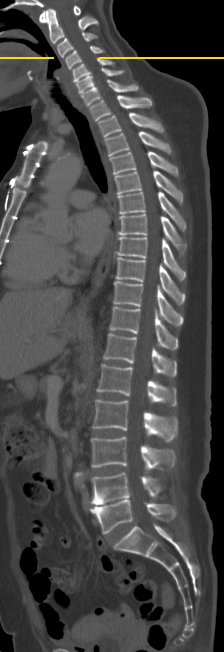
Sagittal CT along the spine; the yellow line, broken over the vertebra, marks the level of the next picture.
The slice is at C4.
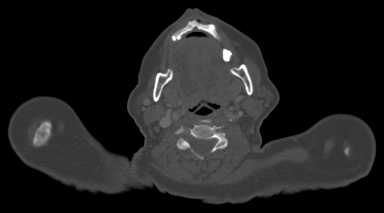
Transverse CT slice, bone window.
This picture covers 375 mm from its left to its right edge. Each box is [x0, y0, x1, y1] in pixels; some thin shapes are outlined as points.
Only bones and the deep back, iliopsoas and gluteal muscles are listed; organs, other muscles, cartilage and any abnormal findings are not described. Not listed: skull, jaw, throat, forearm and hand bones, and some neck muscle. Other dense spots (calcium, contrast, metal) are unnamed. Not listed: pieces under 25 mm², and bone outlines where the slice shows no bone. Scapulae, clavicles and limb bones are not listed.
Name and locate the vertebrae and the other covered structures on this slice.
Structures:
C4 vertebra: [191, 125, 228, 150] and [175, 128, 182, 133]
Part of C5: [177, 139, 204, 161]
Left deep back muscles (part): [209, 162, 217, 170]
Right deep back muscles (part): [172, 163, 184, 171]